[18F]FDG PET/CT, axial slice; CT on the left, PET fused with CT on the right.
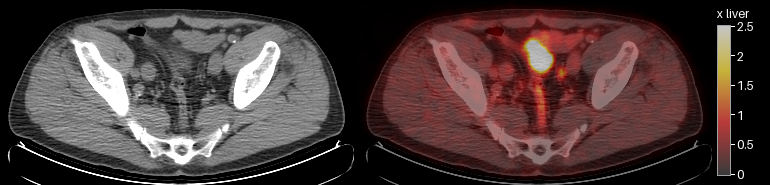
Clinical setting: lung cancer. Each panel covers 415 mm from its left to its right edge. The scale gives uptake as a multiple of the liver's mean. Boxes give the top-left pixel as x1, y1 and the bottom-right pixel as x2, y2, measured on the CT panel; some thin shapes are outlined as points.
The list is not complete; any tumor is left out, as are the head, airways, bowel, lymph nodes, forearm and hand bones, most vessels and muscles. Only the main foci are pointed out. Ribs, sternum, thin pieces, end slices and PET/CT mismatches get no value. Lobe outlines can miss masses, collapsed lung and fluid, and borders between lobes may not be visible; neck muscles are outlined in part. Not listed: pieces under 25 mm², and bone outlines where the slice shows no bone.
The slice passes through the pelvis.
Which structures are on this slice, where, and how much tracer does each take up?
Left iliac artery: x1=228 y1=35 x2=236 y2=42. The right iliac artery is at x1=132 y1=70 x2=138 y2=77. Left iliac vein: x1=208 y1=54 x2=221 y2=73. Right iliac vein at x1=142 y1=65 x2=154 y2=80. Left gluteus maximus x1=212 y1=113 x2=321 y2=162: mean uptake 0.3 times the liver's. Right gluteus maximus x1=34 y1=113 x2=148 y2=164: mean uptake 0.3 times the liver's. Left gluteus medius x1=252 y1=52 x2=325 y2=118: mean uptake 0.3 times the liver's. Right gluteus medius x1=28 y1=56 x2=108 y2=120: mean uptake 0.3 times the liver's. Left gluteus minimus, outline 291,48 300,54 288,81 272,97 261,100 279,71 284,53, mean uptake 0.3 times the liver's. Right gluteus minimus, outline 62,47 71,51 80,73 101,96 105,105 85,98 71,85 58,55, mean uptake 0.4 times the liver's. Left iliopsoas, x1=224 y1=26 x2=281 y2=70, mean uptake 0.3 times the liver's. Right iliopsoas x1=77 y1=27 x2=131 y2=73: mean uptake 0.4 times the liver's. The left ilium is at x1=234 y1=42 x2=279 y2=108, mean uptake 0.3 times the liver's. Right ilium, x1=72 y1=40 x2=127 y2=115 and x1=127 y1=118 x2=141 y2=136, mean uptake 0.4 times the liver's. Sacrum: x1=141 y1=129 x2=220 y2=163.
Further areas of uptake in the abdomen or pelvis: x1=168 y1=40 x2=194 y2=71; peak above 2.5 times the liver's mean, the top of the scale.